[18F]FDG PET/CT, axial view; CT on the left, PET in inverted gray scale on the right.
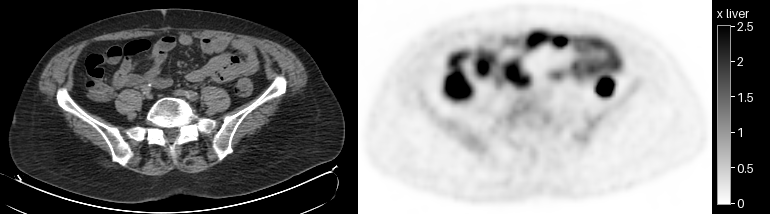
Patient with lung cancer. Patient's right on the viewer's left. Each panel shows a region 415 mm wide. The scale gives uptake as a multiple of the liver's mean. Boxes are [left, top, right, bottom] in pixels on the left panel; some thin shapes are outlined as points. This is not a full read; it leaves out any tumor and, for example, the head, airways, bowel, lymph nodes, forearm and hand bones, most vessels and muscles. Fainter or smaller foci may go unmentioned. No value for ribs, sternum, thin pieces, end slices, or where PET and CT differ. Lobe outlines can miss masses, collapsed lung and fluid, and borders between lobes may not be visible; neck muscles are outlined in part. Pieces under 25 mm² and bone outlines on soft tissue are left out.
Level of the iliac crests.
| Structure | Location | Uptake |
|---|---|---|
| left iliac artery | [186, 90, 196, 97] | - |
| right iliac artery | [141, 84, 151, 93] | - |
| left iliac vein | [172, 89, 195, 99] | - |
| right iliac vein | [145, 93, 151, 98] | - |
| left deep back muscles | [181, 144, 212, 171] | mean uptake 0.3 times the liver's |
| right deep back muscles | [133, 146, 170, 174] | mean uptake 0.3 times the liver's |
| left gluteus medius | [234, 99, 279, 141] | mean uptake 0.3 times the liver's |
| right gluteus medius | outline 65,114 93,128 101,136 107,149 102,150 73,131 64,120 | mean uptake 0.4 times the liver's |
| left psoas | [200, 87, 228, 112] | mean uptake 0.3 times the liver's |
| left iliacus | [229, 108, 239, 114] | - |
| right psoas | [115, 90, 141, 115] | mean uptake 0.4 times the liver's |
| left ilium | outline 278,77 284,79 284,92 262,103 244,117 231,138 231,151 219,159 213,141 225,118 254,103 | mean uptake 0.6 times the liver's |
| right ilium | outline 60,89 65,89 70,99 85,114 118,131 131,152 124,165 113,159 110,147 94,127 59,104 57,95 | mean uptake 0.7 times the liver's |
| sacrum | [127, 127, 160, 140] and [184, 119, 214, 133] | - |
| vertebra | [147, 98, 191, 127] and [178, 132, 195, 143] and [151, 137, 163, 144] | mean uptake 0.9 times the liver's |
Further areas of uptake in the abdomen or pelvis: [87, 54, 113, 99], [147, 63, 170, 85], [238, 76, 256, 96], [169, 32, 191, 47], [119, 57, 132, 75] and [194, 36, 209, 46]; highest among them: peak above 2.5 times the liver's mean, the top of the scale.